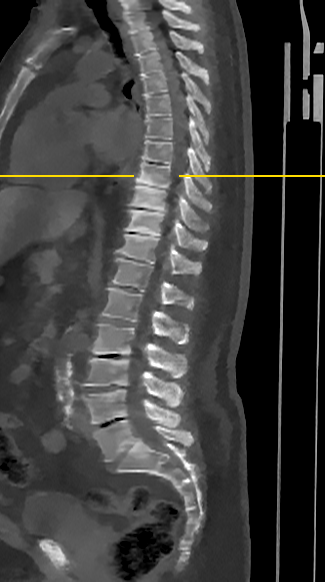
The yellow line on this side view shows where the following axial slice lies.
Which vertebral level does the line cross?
The line crosses the T8 vertebral body.
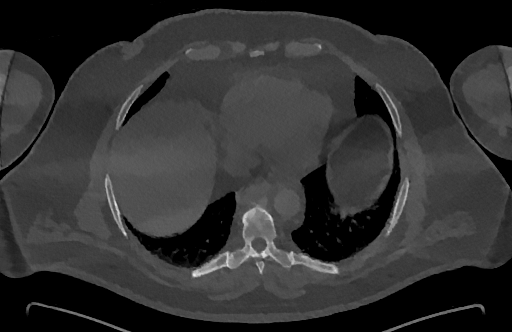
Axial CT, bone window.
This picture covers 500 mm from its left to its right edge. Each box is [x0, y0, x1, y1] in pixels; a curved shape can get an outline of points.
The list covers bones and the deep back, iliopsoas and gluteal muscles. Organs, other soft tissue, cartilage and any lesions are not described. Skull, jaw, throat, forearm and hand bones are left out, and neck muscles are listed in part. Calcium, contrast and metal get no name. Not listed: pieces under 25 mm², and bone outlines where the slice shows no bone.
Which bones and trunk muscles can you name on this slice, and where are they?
Part of T7 at [256, 261, 263, 274]. The T8 vertebra is at [227, 206, 292, 269]. Left rib 6 at outline 375,84 384,88 396,107 399,116 400,135. The left rib 7 is at outline 406,176 408,178 407,197 396,223 388,234 395,202. The left rib 8 is at outline 288,250 336,265 339,272 332,274 318,271 302,263 295,263. The right rib 6 is at [117, 85, 142, 129]. The right rib 7 is at outline 106,173 110,178 111,189 125,235 115,221 107,200 106,187 104,186. Right rib 8 at outline 237,241 239,241 238,246 229,255 224,266 197,277 187,276 201,265 229,250. The sternum is at [251, 49, 262, 55]. Left paraspinal muscles at [264, 262, 313, 289]. The right paraspinal muscles are at [209, 262, 256, 288].